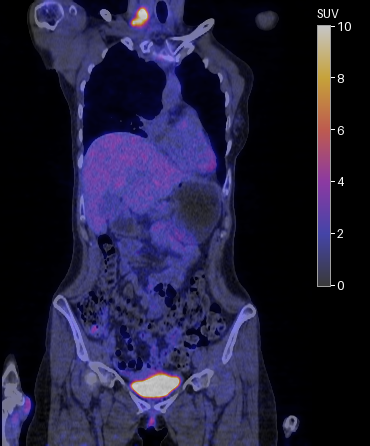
PET/CT with FDG, coronal reformat; fused image.
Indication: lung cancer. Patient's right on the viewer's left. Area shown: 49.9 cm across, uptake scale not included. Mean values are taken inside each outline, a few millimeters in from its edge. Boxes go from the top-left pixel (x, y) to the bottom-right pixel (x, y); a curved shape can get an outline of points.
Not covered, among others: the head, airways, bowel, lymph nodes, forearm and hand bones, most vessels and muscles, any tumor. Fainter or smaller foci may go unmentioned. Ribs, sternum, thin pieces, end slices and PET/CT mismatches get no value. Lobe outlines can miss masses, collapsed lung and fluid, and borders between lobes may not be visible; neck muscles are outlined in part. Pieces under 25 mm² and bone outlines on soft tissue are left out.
The plane lies in the front part of the trunk.
On this slice:
- Urinary bladder: (130, 371) to (182, 398); peak over SUV 10, where the scale ends
- Gallbladder: (98, 193) to (118, 218); SUVmean about 2.1, below the liver
- Liver: (82, 133) to (196, 233); SUVmean about 2.6
- Right lower lobe: (82, 124) to (118, 151); SUVmean about 0.6, well below the liver
- Right middle lobe: (82, 103) to (156, 136); SUVmean about 0.6, well below the liver
- Left upper lobe: (175, 54) to (226, 181); SUVmean about 0.4, well below the liver
- Right upper lobe: (84, 43) to (164, 111); SUVmean about 0.5, well below the liver
- Pancreas: (149, 202) to (173, 218); SUVmean about 2.0, below the liver
- Stomach: (171, 180) to (220, 243) and (115, 221) to (135, 235); SUVmean about 0.7, well below the liver
- Left thyroid lobe: (164, 4) to (170, 27)
- Right thyroid lobe: (151, 0) to (160, 27)
- Myocardium: (196, 141) to (215, 166)
- Right atrium: (144, 111) to (167, 140); SUVmean about 1.6, below the liver
- Right ventricle: (160, 109) to (206, 170); SUVmean about 1.9, below the liver
- Aorta: (161, 77) to (180, 110); SUVmean about 1.7, below the liver
- Left external iliac or femoral vein: (192, 352) to (198, 366)
- Right external iliac vein: (110, 341) to (114, 353)
- Left gluteus medius: (242, 324) to (255, 368); SUVmean about 1.0
- Right gluteus medius: (49, 324) to (62, 368); SUVmean about 0.8
- Left gluteus minimus: (235, 328) to (246, 368); SUVmean about 0.9
- Right gluteus minimus: (59, 313) to (72, 361); SUVmean about 0.9
- Left iliopsoas: outline (232, 324) (229, 336) (219, 356) (218, 370) (213, 366) (200, 366) (197, 363) (197, 350) (213, 345) (228, 333) and (213, 382) to (231, 404); SUVmean about 1.1
- Right iliopsoas: (82, 334) to (111, 363) and (73, 388) to (91, 404); SUVmean about 1.1
- Left ilium: outline (247, 304) (251, 304) (255, 312) (253, 316) (241, 322) (235, 335) (234, 344) (231, 347) (231, 355) (226, 363) (222, 363) (222, 354) (230, 332) (241, 309); SUVmean about 1.5
- Left acetabulum and superior pubic ramus: (183, 367) to (212, 391); SUVmean about 1.1
- Left pubic bone: (155, 394) to (176, 413); SUVmean about 1.4
- Right ilium, acetabulum and superior pubic ramus: outline (57, 294) (64, 296) (67, 302) (81, 335) (88, 359) (92, 362) (107, 365) (115, 371) (123, 380) (123, 383) (118, 381) (113, 383) (111, 387) (104, 385) (94, 374) (88, 362) (82, 361) (77, 355) (77, 347) (68, 319) (53, 304); SUVmean about 1.3
- Right pubic bone: outline (129, 392) (138, 397) (141, 401) (147, 403) (149, 408) (144, 409) (140, 413) (136, 413) (139, 409) (131, 398); SUVmean about 2.1
- Left clavicle: outline (207, 19) (212, 19) (212, 23) (204, 33) (200, 33) (194, 36) (192, 40) (188, 40) (176, 53) (169, 53) (166, 41) (172, 37) (191, 34); SUVmean about 1.3
- Right clavicle: (140, 41) to (151, 51) and (101, 9) to (110, 20); SUVmean about 1.5
- Right femur: (84, 371) to (96, 387)
- Right humerus: (34, 2) to (62, 29); SUVmean about 1.3
- Right scapula: (69, 6) to (75, 12)
- Sternum: (152, 51) to (173, 61)
- Right ribs: (121, 37) to (131, 50) and (102, 49) to (106, 57) and (88, 66) to (93, 72) and (80, 81) to (84, 91) and (79, 105) to (81, 117) and (79, 129) to (81, 140) and (77, 156) to (81, 166) and (80, 197) to (83, 218)
- Left ribs: (186, 43) to (193, 53) and (202, 58) to (207, 66) and (218, 73) to (221, 81) and (225, 92) to (228, 106) and (226, 116) to (229, 130) and (226, 141) to (231, 155) and (223, 169) to (229, 194)
There is a focus of increased uptake in the lower neck or upper chest, right of the midline (peak over SUV 10, where the scale ends), at (130, 6) to (148, 27).